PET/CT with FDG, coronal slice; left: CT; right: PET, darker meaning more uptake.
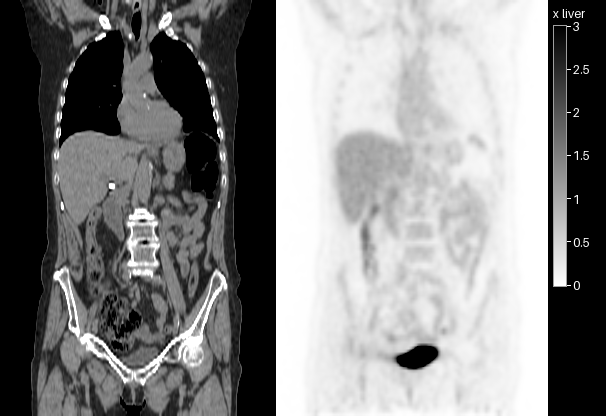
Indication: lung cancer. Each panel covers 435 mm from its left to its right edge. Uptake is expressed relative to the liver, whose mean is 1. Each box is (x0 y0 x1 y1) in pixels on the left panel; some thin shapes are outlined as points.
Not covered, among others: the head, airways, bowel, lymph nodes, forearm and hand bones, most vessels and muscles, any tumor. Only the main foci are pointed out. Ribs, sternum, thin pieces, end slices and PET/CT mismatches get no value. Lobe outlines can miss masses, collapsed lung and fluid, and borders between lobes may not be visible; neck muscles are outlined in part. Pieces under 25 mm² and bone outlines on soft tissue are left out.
The plane lies in the middle of the trunk.
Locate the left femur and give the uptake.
At (183 344 203 365); about 0.2 x liver.
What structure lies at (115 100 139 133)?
Right atrium, about 0.7 x liver.
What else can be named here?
IVC: (121 175 131 205)
Left external iliac artery: (174 316 178 324)
Left iliac artery: (151 275 162 284)
Liver: (58 131 145 224); mean uptake on this slice 1.0 times the whole liver's mean
Right iliopsoas muscle: (73 291 92 334) and (62 353 80 371); about 0.4 x liver
Pancreas: (163 175 174 190)
Right external iliac or femoral vein: (92 325 97 334)
Lower lobe of the right lung: (60 113 119 143); about 0.2 x liver
Left ventricle: (144 103 177 137); about 0.6 x liver
Left iliac bone, acetabulum and pubis: outline 213,272 220,272 223,275 226,287 222,287 212,300 202,328 201,343 188,343 183,356 180,359 174,359 173,362 167,362 166,359 163,359 155,371 152,371 149,377 146,378 144,384 137,384 134,381 136,369 143,369 152,360 160,357 163,350 169,346 174,338 184,335 194,324 202,307 205,306; about 0.4 x liver
Pulmonary artery: (139 75 155 93); about 0.7 x liver
Bladder: (122 347 157 365); peak above the display maximum of 3 x liver
Vertebrae (parts of three levels): (130 210 152 218) and (128 222 157 243) and (128 244 158 265); about 0.6 x liver
Aorta: (127 53 151 108) and (137 160 151 199); about 0.7 x liver
Right iliac artery: (122 272 130 281)
Right external iliac artery: (93 319 97 324)
Left adrenal: (156 178 161 190)
Left external iliac or femoral vein: (172 325 177 334)
Right ribs: (96 34 105 40) and (81 47 85 52) and (70 63 74 71) and (64 78 67 87) and (61 97 64 105) and (57 113 61 121) and (56 128 60 137) and (54 150 58 159) and (54 175 58 184)
Right gluteus medius: (45 294 59 337); about 0.2 x liver
Right pelvic bone: outline 84,335 93,335 94,338 102,341 110,350 112,356 116,357 127,369 130,369 132,381 123,381 117,369 111,365 108,359 103,359 102,356 97,356 96,352 87,349 87,344 82,343 81,340; about 0.6 x liver
Heart muscle: outline 154,100 164,100 165,103 170,103 182,116 182,127 175,140 156,140 147,127 144,116 150,119 154,130 158,134 162,134 163,138 171,138 178,127 177,116 171,112 171,109 166,108 165,105 153,105
Lower lobe of the left lung: (184 97 217 140); about 0.1 x liver
Right iliac bone: outline 64,266 69,275 69,287 75,303 78,337 74,331 70,331 70,316 65,291 60,282 55,281 54,277 54,272 63,269; about 0.5 x liver
Upper lobe of the right lung: (65 31 124 99); about 0.2 x liver
Left iliac vein: (142 275 151 281)
Portal or splenic vein: (111 175 113 180)
Left gluteus medius: (216 291 228 346); about 0.2 x liver
Right clavicle: (100 16 109 27)
Left ribs: (166 31 177 40) and (187 44 191 49) and (198 63 204 71) and (206 78 210 87) and (210 97 214 105) and (213 113 217 121) and (218 128 222 140) and (220 153 224 162) and (222 175 225 187)
Right ventricle: (133 116 155 140); about 0.7 x liver
Right common iliac vein: (122 263 127 271)
Left clavicle: (159 13 171 27)
Middle lobe of the right lung: (62 94 121 124); about 0.2 x liver
Upper lobe of the left lung: (150 31 208 118); about 0.2 x liver
Right gluteus minimus: (57 288 66 337)
Left gluteus minimus: (206 303 218 352); about 0.2 x liver
Stomach with its contents: (162 141 184 171) and (152 150 158 155); about 0.6 x liver
Left iliopsoas muscle: outline 161,244 164,244 168,259 173,266 176,281 182,294 185,316 194,309 208,285 208,293 203,306 193,319 190,327 187,328 187,331 180,331 181,319 175,312 161,262 and (191 363 209 384); about 0.2 x liver